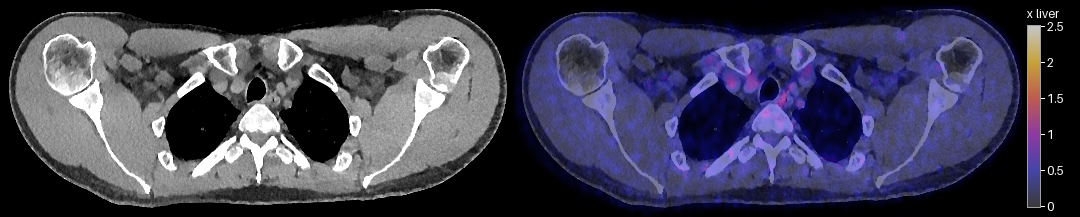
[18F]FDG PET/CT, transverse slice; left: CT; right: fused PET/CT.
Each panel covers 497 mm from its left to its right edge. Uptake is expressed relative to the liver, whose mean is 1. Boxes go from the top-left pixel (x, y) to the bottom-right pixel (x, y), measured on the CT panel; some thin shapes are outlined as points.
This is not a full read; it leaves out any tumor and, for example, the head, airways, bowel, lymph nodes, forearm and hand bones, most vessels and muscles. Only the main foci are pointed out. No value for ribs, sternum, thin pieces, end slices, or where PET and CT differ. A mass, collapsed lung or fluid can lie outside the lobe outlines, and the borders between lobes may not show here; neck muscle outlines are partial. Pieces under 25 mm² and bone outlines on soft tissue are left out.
Thoracic level.
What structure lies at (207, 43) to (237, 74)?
Right clavicle, mean uptake 0.4 times the liver's.
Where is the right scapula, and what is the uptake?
Outline (92, 80) (99, 82) (102, 95) (100, 125) (106, 144) (125, 170) (148, 186) (148, 193) (110, 156) (97, 126) (86, 112) (70, 104) (70, 95) (82, 91); mean uptake 0.3 times the liver's.
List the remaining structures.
Right deep back muscles: (218, 153) to (253, 182); mean uptake 0.3 times the liver's
Left scapula: outline (419, 80) (427, 80) (444, 92) (443, 102) (421, 120) (410, 144) (394, 164) (376, 174) (365, 187) (365, 178) (390, 165) (407, 144) (415, 124); mean uptake 0.4 times the liver's
Left clavicle: (278, 39) to (301, 68); mean uptake 0.5 times the liver's
Left ribs: (309, 62) to (337, 91) and (349, 116) to (361, 135) and outline (280, 127) (285, 137) (312, 165) (311, 169) (294, 160) (292, 152) (277, 134) and (334, 153) to (351, 169)
Right ribs: (177, 69) to (204, 95) and (152, 116) to (163, 135) and outline (238, 128) (240, 131) (237, 138) (223, 157) (207, 171) (190, 176) (190, 170) (228, 140) and (158, 152) to (176, 169)
Right upper lobe: (164, 83) to (237, 160); mean uptake 0.2 times the liver's
Left humerus: (424, 37) to (469, 91); mean uptake 0.1 times the liver's
Left upper lobe: (281, 80) to (349, 162); mean uptake 0.2 times the liver's
Right humerus: (43, 34) to (96, 96); mean uptake 0.1 times the liver's
Vertebrae (parts of two levels): (238, 105) to (278, 131) and (241, 135) to (255, 147) and (266, 135) to (277, 145) and (224, 146) to (243, 162) and (275, 148) to (292, 164) and (253, 151) to (265, 168) and (258, 172) to (260, 180); mean uptake 0.6 times the liver's
Left deep back muscles: (265, 155) to (294, 182); mean uptake 0.3 times the liver's